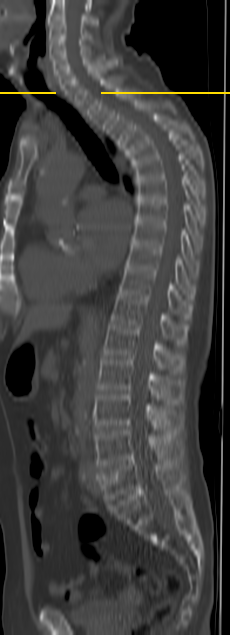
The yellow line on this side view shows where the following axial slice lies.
The slice is at C7.
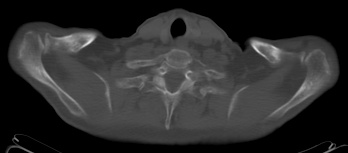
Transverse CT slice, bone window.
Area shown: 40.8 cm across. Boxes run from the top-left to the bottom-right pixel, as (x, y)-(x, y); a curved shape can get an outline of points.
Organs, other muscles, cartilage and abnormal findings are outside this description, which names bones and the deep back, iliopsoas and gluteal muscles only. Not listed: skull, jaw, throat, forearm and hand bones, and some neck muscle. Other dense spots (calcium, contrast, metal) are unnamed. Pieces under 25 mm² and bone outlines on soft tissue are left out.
C7 vertebra: (161, 49)-(192, 66). Part of T1: (178, 67)-(208, 92) and (152, 63)-(178, 78). Part of T2 at outline (155, 77) (163, 80) (168, 92) (179, 93) (167, 128) (167, 111) (161, 95) (156, 91) (140, 90) (144, 83) and (187, 85)-(204, 98). The left 1st rib is at (204, 69)-(224, 78). The left 2nd rib is at (201, 87)-(223, 93). The right 1st rib is at (127, 60)-(155, 68). Right 2nd rib at (118, 74)-(147, 88). Left clavicle at (252, 41)-(287, 63) and (300, 54)-(304, 61). Right clavicle: (44, 33)-(94, 52). Left scapula at outline (323, 61) (325, 66) (313, 92) (266, 123) (266, 119) (294, 96) (312, 70) and (304, 52)-(316, 64) and (229, 93)-(239, 110). Right scapula: outline (37, 38) (43, 41) (43, 49) (38, 56) (39, 63) (85, 112) (83, 115) (75, 114) (52, 87) (34, 76) (27, 68) (21, 52) (27, 54) and (106, 84)-(109, 102). Left deep back muscles: (174, 96)-(201, 125). The right deep back muscles are at (141, 93)-(163, 122).